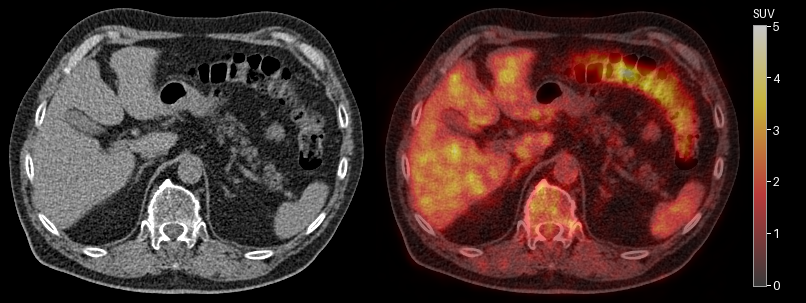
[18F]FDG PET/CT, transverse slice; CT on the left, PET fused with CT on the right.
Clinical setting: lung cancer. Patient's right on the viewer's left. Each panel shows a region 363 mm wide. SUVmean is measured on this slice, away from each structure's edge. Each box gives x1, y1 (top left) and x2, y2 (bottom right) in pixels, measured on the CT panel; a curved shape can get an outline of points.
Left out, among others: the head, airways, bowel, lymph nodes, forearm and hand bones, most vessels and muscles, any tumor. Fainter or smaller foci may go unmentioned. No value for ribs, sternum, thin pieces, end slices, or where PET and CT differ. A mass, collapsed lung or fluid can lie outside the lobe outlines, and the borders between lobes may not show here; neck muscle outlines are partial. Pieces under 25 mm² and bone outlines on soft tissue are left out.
Abdominal level.
Outlined structures:
- Left adrenal gland: x1=221 y1=184 x2=232 y2=195
- Right adrenal gland: x1=135 y1=161 x2=152 y2=181
- Gallbladder: x1=66 y1=110 x2=97 y2=132; SUVmean about 1.4, below the liver
- Liver: x1=33 y1=47 x2=177 y2=228; SUVmean about 2.3
- Pancreas: outline 215,116 229,116 242,124 248,144 257,150 255,157 260,161 255,166 245,155 233,149 241,146 238,141 228,135 218,137 218,122 213,121 and x1=263 y1=162 x2=283 y2=189; SUVmean about 0.9, well below the liver
- Spleen: x1=275 y1=182 x2=328 y2=238; SUVmean about 1.9, below the liver
- Stomach: x1=156 y1=79 x2=223 y2=115; SUVmean about 0.8, well below the liver
- Aorta: x1=178 y1=155 x2=203 y2=183; SUVmean about 1.4, below the liver
- Inferior vena cava: x1=141 y1=147 x2=163 y2=157
- Portal and splenic vein: x1=113 y1=139 x2=134 y2=149 and x1=239 y1=165 x2=257 y2=180
- Left deep back muscles: x1=181 y1=245 x2=252 y2=277; SUVmean about 0.9
- Right deep back muscles: x1=99 y1=244 x2=169 y2=272; SUVmean about 1.0
- Vertebra: x1=149 y1=183 x2=198 y2=248; SUVmean about 2.3
- Right ribs: x1=36 y1=101 x2=45 y2=123 and x1=26 y1=153 x2=32 y2=178 and x1=39 y1=213 x2=57 y2=234 and x1=142 y1=221 x2=147 y2=229 and x1=84 y1=249 x2=105 y2=255
- Left ribs: x1=338 y1=104 x2=346 y2=126 and x1=338 y1=158 x2=346 y2=177 and x1=307 y1=213 x2=325 y2=232 and x1=199 y1=222 x2=204 y2=229 and x1=246 y1=250 x2=272 y2=258
There is increased uptake outside the named organs at x1=244 y1=69 x2=256 y2=77 (peak SUV 4.7 in this picture).